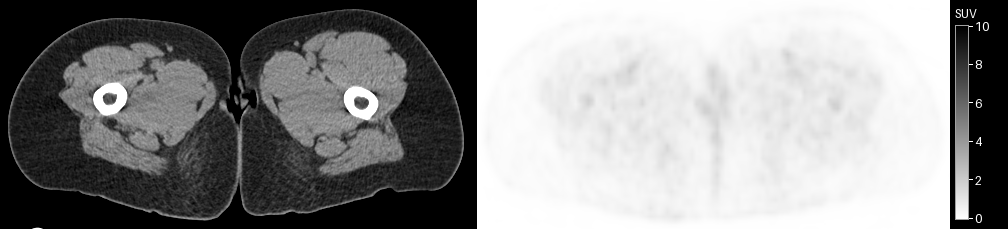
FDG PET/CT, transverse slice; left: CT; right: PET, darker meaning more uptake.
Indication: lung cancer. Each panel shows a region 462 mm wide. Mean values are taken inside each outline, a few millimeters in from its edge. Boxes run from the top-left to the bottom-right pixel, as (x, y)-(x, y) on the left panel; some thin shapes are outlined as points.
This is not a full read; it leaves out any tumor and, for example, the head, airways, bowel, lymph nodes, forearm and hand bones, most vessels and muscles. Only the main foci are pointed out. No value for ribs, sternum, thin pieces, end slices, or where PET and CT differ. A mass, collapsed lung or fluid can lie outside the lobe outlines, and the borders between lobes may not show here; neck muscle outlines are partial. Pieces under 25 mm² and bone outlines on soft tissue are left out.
Level of the upper thighs, below the pelvic bones.
On this slice:
- Left gluteus maximus: (329, 129)-(396, 171); SUVmean 0.7
- Right gluteus maximus: (84, 125)-(162, 171); SUVmean 0.6
- Left femur: (344, 86)-(377, 119); SUVmean 1.1
- Right femur: (93, 83)-(126, 115); SUVmean 1.0